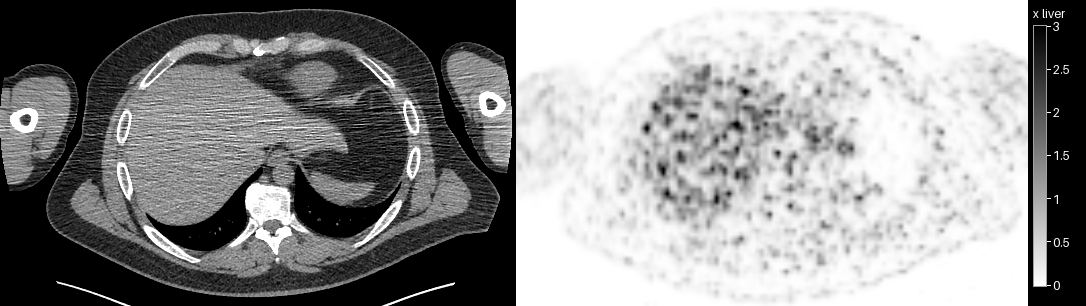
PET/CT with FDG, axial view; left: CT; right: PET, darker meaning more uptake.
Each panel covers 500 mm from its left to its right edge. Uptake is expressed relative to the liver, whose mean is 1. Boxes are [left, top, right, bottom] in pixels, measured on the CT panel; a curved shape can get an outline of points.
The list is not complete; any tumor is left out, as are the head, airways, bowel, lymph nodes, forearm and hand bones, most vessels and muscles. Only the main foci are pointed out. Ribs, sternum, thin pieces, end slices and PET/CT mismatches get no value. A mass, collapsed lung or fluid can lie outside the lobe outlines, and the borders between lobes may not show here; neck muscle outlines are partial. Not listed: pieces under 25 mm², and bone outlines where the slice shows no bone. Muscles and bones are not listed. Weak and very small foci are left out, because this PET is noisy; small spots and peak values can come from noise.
Level of the lung bases and upper abdomen.
Liver [127, 65, 341, 224]: here 1.0 times the whole liver's mean. The left lower lobe is at [295, 166, 398, 237], mean uptake 0.3 times the liver's. Right lower lobe outline 259,168 260,175 244,192 243,227 214,250 192,250 175,244 150,221 151,217 164,225 182,226 208,219: mean uptake 0.3 times the liver's. Spleen, [313, 172, 372, 201], mean uptake 0.6 times the liver's. Right ventricle [289, 63, 334, 96]: mean uptake 0.6 times the liver's. Aorta [273, 165, 294, 185]: mean uptake 0.5 times the liver's. Inferior vena cava [242, 149, 264, 171]: mean uptake 0.6 times the liver's.